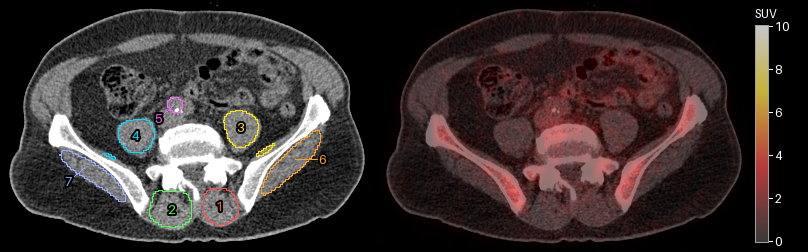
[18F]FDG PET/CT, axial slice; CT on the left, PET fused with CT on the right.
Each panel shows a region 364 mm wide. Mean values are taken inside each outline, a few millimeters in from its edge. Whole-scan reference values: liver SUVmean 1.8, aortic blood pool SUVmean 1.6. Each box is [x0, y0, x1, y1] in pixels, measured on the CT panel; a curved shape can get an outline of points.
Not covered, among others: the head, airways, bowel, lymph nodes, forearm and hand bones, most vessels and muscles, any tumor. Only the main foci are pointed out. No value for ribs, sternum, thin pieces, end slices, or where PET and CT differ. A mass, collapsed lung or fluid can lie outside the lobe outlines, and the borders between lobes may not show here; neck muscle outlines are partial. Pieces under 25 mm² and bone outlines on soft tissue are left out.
Pelvis.
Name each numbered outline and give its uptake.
1: left deep back muscles, SUVmean about 0.8
2: right deep back muscles, SUVmean about 0.7
3: left psoas and iliacus, SUVmean about 0.9
4: right psoas and iliacus, SUVmean about 0.7
5: right common iliac artery
6: left gluteus medius, SUVmean about 0.6
7: right gluteus medius, SUVmean about 0.6
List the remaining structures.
Left common iliac artery: [181, 99, 194, 115]
Left ilium: outline 315,94 319,94 328,106 328,119 272,162 246,212 239,201 238,191 247,167 250,162 277,150 298,130 306,116 310,96; SUVmean about 2.2
Right ilium: outline 56,113 65,114 75,135 90,150 126,168 140,180 148,197 140,215 121,183 105,167 71,147 50,144 50,125; SUVmean about 2.3
Sacrum: [146, 153, 242, 187]; SUVmean about 1.6
Vertebra: [159, 123, 218, 152] and [210, 177, 218, 181] and [170, 183, 175, 187]; SUVmean about 2.3